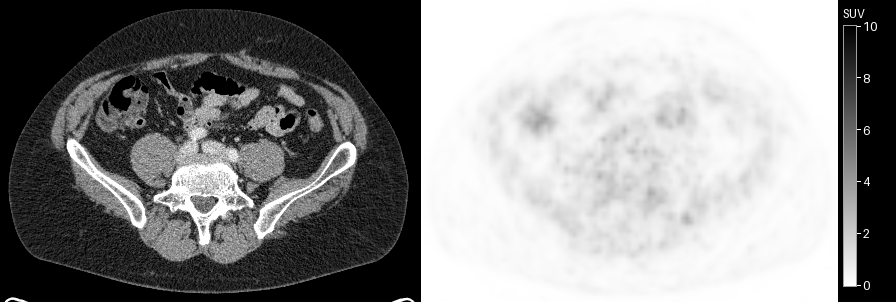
18F-FDG PET/CT, axial view; CT on the left, PET in inverted gray scale on the right.
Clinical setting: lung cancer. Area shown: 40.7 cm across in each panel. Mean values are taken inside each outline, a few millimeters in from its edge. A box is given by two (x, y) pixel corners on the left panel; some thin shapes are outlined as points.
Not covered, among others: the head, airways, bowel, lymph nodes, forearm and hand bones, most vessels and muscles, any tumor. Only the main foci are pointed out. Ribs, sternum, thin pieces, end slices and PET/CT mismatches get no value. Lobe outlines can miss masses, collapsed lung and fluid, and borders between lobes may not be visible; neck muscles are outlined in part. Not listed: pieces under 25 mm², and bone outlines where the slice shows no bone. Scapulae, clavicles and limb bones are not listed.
Pelvis.
Structures:
Left iliac artery: (228, 148)-(238, 160)
Right iliac artery: (190, 128)-(207, 139)
Left iliac vein: (202, 140)-(229, 159); SUVmean about 1.6
Right iliac vein: (177, 141)-(196, 160)
Left deep back muscles: (213, 221)-(255, 261); SUVmean about 0.9
Right deep back muscles: (147, 211)-(196, 257); SUVmean about 1.0
Left gluteus medius: outline (344, 172) (349, 172) (350, 180) (343, 193) (316, 213) (284, 227) (279, 225) (282, 215) (296, 201) (323, 188) (331, 178); SUVmean about 0.8
Right gluteus medius: outline (71, 165) (78, 166) (112, 194) (124, 209) (124, 217) (117, 217) (91, 199) (74, 180); SUVmean about 0.8
Left psoas: (239, 141)-(281, 180); SUVmean about 0.8
Left iliacus: outline (327, 155) (329, 157) (323, 168) (312, 179) (278, 196) (270, 196) (270, 192) (277, 186) (312, 174)
Right psoas: (133, 135)-(175, 182); SUVmean about 1.0
Right iliacus: (111, 175)-(133, 188)
Left hip bone: outline (342, 143) (350, 143) (355, 148) (352, 165) (315, 190) (293, 200) (279, 215) (272, 230) (259, 237) (254, 225) (259, 219) (260, 209) (277, 198) (310, 185); SUVmean about 1.4
Right hip bone: outline (68, 140) (75, 140) (81, 146) (97, 171) (138, 198) (144, 209) (141, 227) (134, 225) (122, 203) (71, 157); SUVmean about 1.2
Vertebra: (154, 165)-(253, 244); SUVmean about 1.8